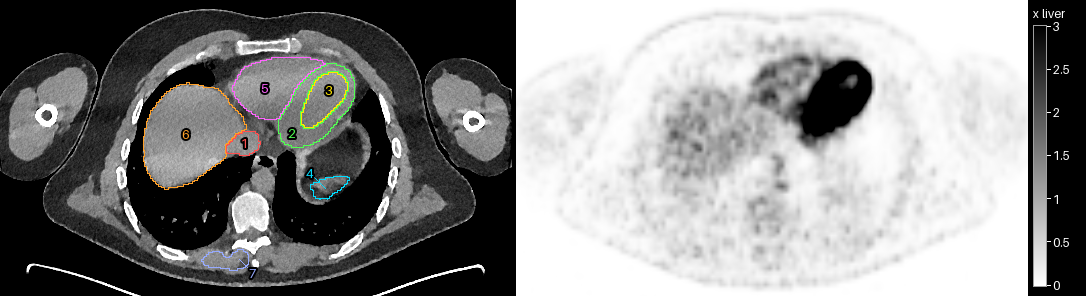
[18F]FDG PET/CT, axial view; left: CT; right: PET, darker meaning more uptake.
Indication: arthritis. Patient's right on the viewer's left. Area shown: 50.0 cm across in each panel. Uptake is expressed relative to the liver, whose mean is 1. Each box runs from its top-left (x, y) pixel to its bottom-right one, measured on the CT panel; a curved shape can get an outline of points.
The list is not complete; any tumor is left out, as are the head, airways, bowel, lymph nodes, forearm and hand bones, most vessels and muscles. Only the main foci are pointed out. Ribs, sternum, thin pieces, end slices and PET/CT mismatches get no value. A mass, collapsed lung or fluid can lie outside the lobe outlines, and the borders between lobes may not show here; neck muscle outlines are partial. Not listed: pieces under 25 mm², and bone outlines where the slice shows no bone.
Level of the lung bases and upper abdomen.
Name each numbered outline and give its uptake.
1: inferior vena cava, mean uptake 0.8 times the liver's
2: myocardium, over 3 x liver, where the scale ends
3: left ventricle, over 3 x liver, where the scale ends
4: spleen
5: right ventricle, mean uptake 1.5 times the liver's
6: liver, mean uptake on this slice 1.1 times the whole liver's mean
7: right deep back muscles, mean uptake 0.3 times the liver's
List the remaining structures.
Left lower lobe: (273, 128) to (392, 244); mean uptake 0.3 times the liver's
Right lower lobe: (126, 128) to (252, 249); mean uptake 0.3 times the liver's
Right middle lobe: outline (193, 65) (206, 68) (212, 80) (209, 83) (194, 80) (173, 83) (155, 99) (142, 127) (136, 129) (141, 108) (150, 93) (167, 76)
Left upper lobe: (355, 88) to (384, 130)
Aorta: (252, 169) to (274, 192); mean uptake 0.9 times the liver's
Left deep back muscles: (260, 246) to (310, 268); mean uptake 0.3 times the liver's
Left humerus: (464, 110) to (486, 132); mean uptake 0.1 times the liver's
Right humerus: (35, 104) to (57, 126); mean uptake 0.2 times the liver's
Sternum: (240, 39) to (290, 53)
Vertebrae (parts of two levels): (232, 191) to (269, 232) and (233, 239) to (269, 253) and (253, 260) to (258, 267); mean uptake 0.8 times the liver's
Right ribs: (167, 68) to (174, 74) and (132, 100) to (142, 124) and (121, 140) to (130, 161) and (117, 168) to (126, 190) and (124, 203) to (140, 233) and (160, 246) to (188, 259)
Left ribs: (380, 95) to (390, 124) and (392, 139) to (400, 158) and (388, 168) to (396, 188) and (377, 199) to (388, 222) and (329, 234) to (362, 258)